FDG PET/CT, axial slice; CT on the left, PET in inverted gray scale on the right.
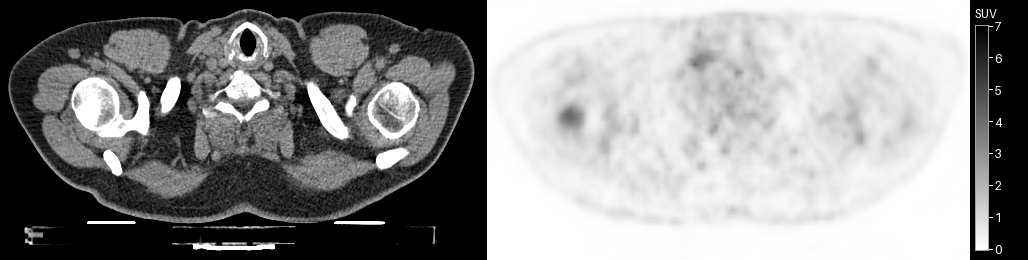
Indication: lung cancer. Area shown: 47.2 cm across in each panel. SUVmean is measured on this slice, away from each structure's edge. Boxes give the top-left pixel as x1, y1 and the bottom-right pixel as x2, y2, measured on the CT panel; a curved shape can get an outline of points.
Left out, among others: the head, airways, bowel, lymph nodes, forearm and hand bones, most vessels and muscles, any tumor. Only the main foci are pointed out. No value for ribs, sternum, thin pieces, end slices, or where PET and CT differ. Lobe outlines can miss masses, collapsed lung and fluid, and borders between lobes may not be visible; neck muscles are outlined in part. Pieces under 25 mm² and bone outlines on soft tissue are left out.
Lower neck.
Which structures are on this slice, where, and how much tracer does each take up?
Anatomy and uptake:
- Left deep back muscles (part): x1=251 y1=113 x2=278 y2=151; SUVmean about 1.2
- Right deep back muscles (part): x1=208 y1=115 x2=236 y2=148; SUVmean about 1.3
- Left clavicle: outline 310,83 324,96 337,116 354,129 349,137 339,138 325,127 312,102; SUVmean about 0.9
- Right clavicle: x1=161 y1=77 x2=179 y2=113; SUVmean about 0.4
- Left humerus: x1=368 y1=82 x2=418 y2=139; SUVmean about 0.8
- Right humerus: x1=71 y1=78 x2=119 y2=134; SUVmean about 1.5
- Left scapula: x1=377 y1=148 x2=407 y2=168 and x1=346 y1=96 x2=355 y2=115; SUVmean about 0.7
- Right scapula: outline 140,93 144,94 148,104 149,128 145,134 136,130 116,137 97,134 119,115 126,120 132,119 138,110 and x1=103 y1=150 x2=121 y2=174; SUVmean about 1.2
- Vertebrae (parts of two levels): outline 236,72 243,72 257,86 280,95 271,97 266,91 261,91 258,95 231,97 226,91 221,91 211,100 210,95 224,89 and outline 264,100 267,101 267,108 259,109 250,116 249,120 242,120 241,122 233,112 222,111 217,108 217,104 221,103 233,107 234,110 244,116 257,103 and x1=205 y1=109 x2=212 y2=115; SUVmean about 1.8